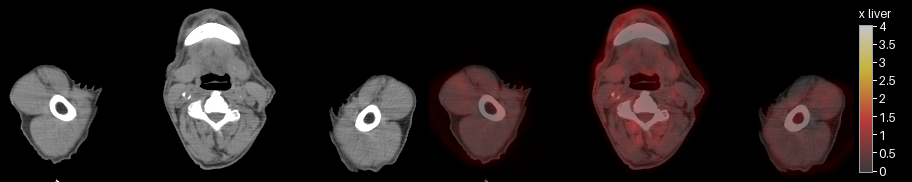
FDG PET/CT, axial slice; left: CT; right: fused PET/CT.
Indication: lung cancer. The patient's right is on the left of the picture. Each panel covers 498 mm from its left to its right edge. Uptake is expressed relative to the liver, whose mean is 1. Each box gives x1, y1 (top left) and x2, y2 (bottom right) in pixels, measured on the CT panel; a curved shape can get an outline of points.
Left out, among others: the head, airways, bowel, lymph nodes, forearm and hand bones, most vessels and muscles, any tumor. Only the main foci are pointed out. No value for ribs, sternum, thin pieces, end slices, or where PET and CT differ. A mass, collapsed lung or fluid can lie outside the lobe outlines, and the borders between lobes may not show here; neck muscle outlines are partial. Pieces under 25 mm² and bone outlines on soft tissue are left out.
Level of the middle cervical spine.
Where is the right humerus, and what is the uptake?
At x1=49 y1=94 x2=74 y2=120; mean uptake 0.4 times the liver's.
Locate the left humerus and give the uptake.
At x1=356 y1=104 x2=380 y2=130; mean uptake 0.5 times the liver's.
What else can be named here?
Cervical vertebrae (parts of two levels): x1=205 y1=92 x2=225 y2=111 and outline 196,102 208,119 216,124 224,118 226,114 221,111 225,106 230,111 237,110 239,117 215,129 205,119 188,111 189,106